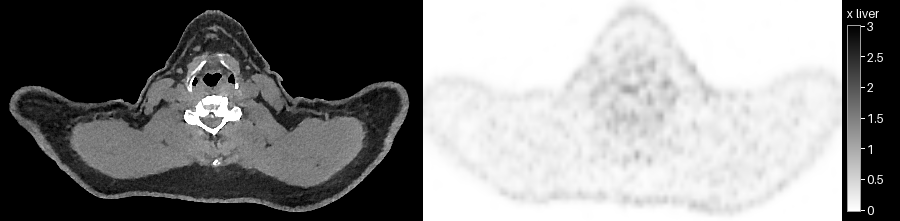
[18F]FDG PET/CT, axial slice; left: CT; right: PET, darker meaning more uptake.
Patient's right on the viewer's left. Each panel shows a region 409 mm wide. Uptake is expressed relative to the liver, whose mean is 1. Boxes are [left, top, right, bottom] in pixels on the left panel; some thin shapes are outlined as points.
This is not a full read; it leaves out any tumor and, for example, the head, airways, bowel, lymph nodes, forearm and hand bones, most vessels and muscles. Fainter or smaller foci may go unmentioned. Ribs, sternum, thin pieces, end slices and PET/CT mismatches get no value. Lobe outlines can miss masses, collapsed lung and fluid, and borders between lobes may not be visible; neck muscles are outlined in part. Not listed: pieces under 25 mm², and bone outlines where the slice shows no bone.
Middle of the neck.
The left deep back muscles (part) are at [225, 137, 239, 154]. The cervical vertebrae (parts of two levels) are at [203, 96, 219, 102] and outline 220,99 227,100 229,109 237,106 240,119 228,122 214,141 210,134 197,125 188,124 183,117 186,109 193,112 198,102 211,109 220,105, mean uptake 0.6 times the liver's.